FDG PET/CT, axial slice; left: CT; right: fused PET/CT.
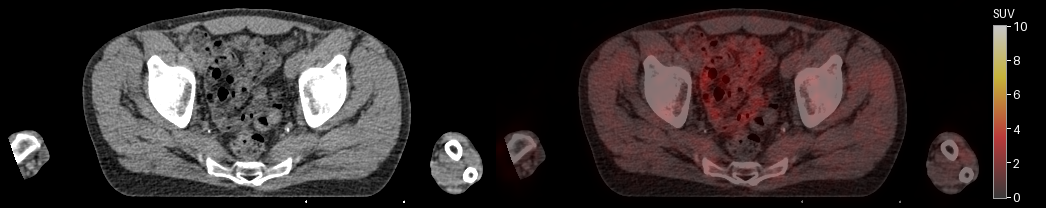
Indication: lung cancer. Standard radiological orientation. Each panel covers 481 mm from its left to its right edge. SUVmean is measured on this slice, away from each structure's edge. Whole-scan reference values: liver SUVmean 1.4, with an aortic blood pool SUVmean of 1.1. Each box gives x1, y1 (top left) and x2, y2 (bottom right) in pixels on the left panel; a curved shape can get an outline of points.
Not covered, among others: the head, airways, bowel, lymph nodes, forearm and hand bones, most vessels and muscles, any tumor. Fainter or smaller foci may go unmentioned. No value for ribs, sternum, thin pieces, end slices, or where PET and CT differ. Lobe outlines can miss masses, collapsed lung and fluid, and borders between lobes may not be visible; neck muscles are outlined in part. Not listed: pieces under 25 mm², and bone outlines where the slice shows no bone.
The slice passes through the pelvis.
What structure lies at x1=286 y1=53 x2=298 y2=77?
Left external iliac or femoral vein.
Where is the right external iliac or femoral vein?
At x1=192 y1=52 x2=205 y2=69.
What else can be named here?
Left iliopsoas: x1=304 y1=32 x2=348 y2=65; SUVmean 0.8
Sacrum: x1=207 y1=158 x2=291 y2=185; SUVmean 0.8
Left gluteus minimus: x1=333 y1=52 x2=368 y2=122; SUVmean 1.0
Left external iliac or femoral artery: x1=298 y1=50 x2=305 y2=60
Left ilium and acetabulum: x1=298 y1=55 x2=346 y2=126; SUVmean 1.0
Right iliopsoas: x1=144 y1=33 x2=189 y2=66; SUVmean 0.9
Right gluteus minimus: outline 132,55 137,60 138,85 164,122 149,119 125,91 125,72; SUVmean 0.8
Left gluteus medius: x1=324 y1=53 x2=395 y2=148; SUVmean 1.0
Right external iliac or femoral artery: x1=184 y1=44 x2=192 y2=54
Right gluteus maximus: outline 104,120 136,140 197,164 208,173 209,180 130,168 105,137; SUVmean 0.7
Right gluteus medius: outline 110,55 114,55 120,61 120,69 121,71 120,72 120,82 118,83 118,94 120,95 121,100 143,121 144,125 146,126 146,128 153,135 163,135 168,140 168,142 161,142 160,140 156,139 154,135 127,134 126,132 122,131 120,128 118,128 117,126 113,125 108,120 105,120 99,114 98,109 96,108 95,105 95,101 93,100 93,81 92,80 93,69 95,68 96,63 99,60 101,60 104,56 109,56; SUVmean 0.9
Left gluteus maximus: outline 392,126 395,129 391,145 374,168 355,176 289,182 289,175 295,170 330,153 365,146; SUVmean 0.7
Right ilium and acetabulum: x1=147 y1=55 x2=195 y2=126; SUVmean 0.8